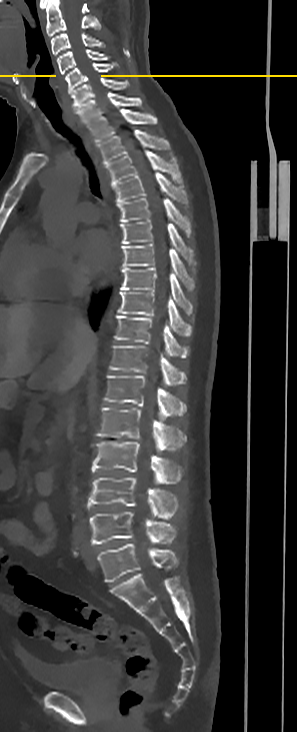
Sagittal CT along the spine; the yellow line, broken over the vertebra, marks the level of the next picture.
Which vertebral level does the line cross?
Level: C5.
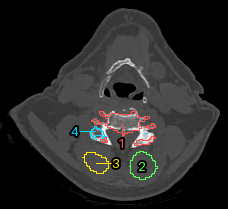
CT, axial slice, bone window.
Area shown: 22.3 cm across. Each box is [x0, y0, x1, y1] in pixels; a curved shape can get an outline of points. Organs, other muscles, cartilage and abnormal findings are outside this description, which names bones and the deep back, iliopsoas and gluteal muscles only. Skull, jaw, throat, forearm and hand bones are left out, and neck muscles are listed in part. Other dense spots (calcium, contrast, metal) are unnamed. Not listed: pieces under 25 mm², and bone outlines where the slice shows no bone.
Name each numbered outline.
1: C5 vertebra
2: left deep back muscles (part)
3: right deep back muscles (part)
4: C6 vertebra